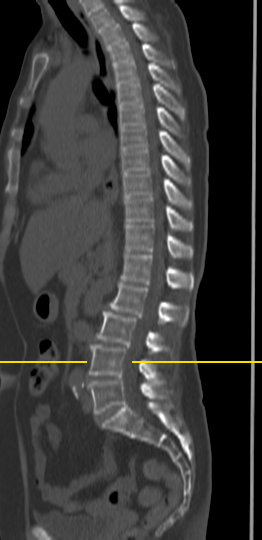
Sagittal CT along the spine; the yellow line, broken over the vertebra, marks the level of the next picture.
The slice is at L4.
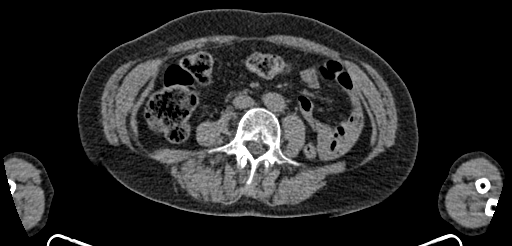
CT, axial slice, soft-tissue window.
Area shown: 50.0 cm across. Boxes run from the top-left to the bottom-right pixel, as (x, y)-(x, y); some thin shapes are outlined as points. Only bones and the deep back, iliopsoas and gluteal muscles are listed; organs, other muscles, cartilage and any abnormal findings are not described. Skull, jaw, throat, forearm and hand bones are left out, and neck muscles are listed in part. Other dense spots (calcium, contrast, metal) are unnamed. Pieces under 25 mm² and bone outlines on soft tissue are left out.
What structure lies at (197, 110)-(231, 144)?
Right psoas.
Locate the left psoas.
At (283, 116)-(303, 155).
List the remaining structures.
L4 vertebra: outline (252, 108) (273, 113) (279, 124) (277, 144) (280, 152) (297, 164) (290, 161) (278, 163) (276, 160) (271, 163) (268, 158) (263, 158) (257, 162) (248, 183) (251, 159) (245, 154) (237, 158) (234, 152) (217, 148) (234, 140) (241, 118)
Part of L3: (241, 156)-(245, 166)
Left deep back muscles: (257, 168)-(319, 203)
Right deep back muscles: (178, 156)-(245, 201)